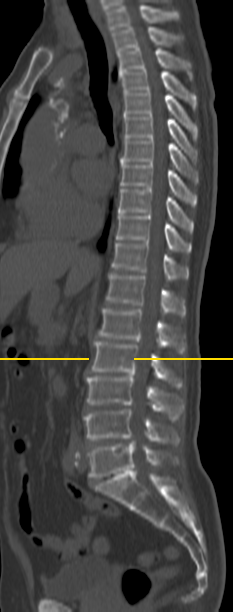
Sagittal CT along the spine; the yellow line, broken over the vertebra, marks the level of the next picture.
Level: L2.
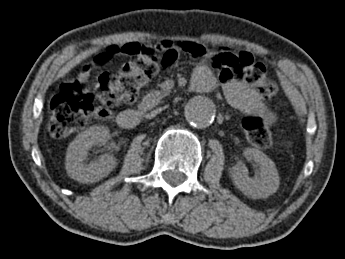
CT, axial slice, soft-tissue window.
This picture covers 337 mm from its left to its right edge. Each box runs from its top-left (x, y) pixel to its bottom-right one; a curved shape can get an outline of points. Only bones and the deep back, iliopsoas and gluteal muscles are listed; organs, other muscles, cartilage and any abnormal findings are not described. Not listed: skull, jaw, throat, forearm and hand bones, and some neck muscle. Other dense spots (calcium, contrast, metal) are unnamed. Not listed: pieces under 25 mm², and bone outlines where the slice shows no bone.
L2 vertebra at (126, 129) to (205, 203). Left 11th rib at (305, 161) to (311, 174). Right 10th rib at (34, 98) to (42, 116). The right 11th rib is at (32, 149) to (39, 163). Right 12th rib at (61, 189) to (70, 194). Left deep back muscles at (175, 197) to (257, 234). The right deep back muscles are at (77, 186) to (164, 228). Left psoas: (203, 141) to (222, 183). The right psoas is at (123, 137) to (144, 173).